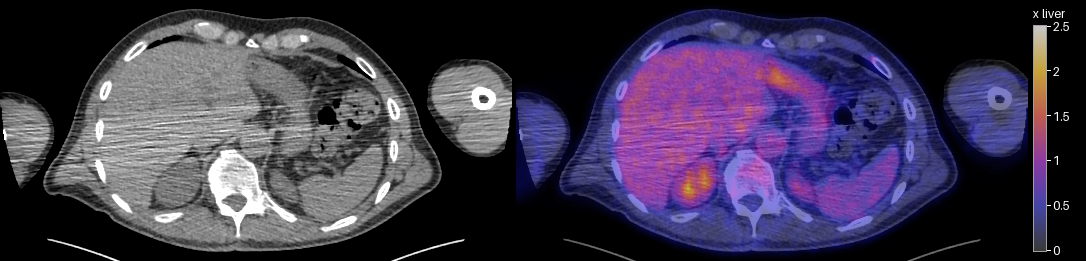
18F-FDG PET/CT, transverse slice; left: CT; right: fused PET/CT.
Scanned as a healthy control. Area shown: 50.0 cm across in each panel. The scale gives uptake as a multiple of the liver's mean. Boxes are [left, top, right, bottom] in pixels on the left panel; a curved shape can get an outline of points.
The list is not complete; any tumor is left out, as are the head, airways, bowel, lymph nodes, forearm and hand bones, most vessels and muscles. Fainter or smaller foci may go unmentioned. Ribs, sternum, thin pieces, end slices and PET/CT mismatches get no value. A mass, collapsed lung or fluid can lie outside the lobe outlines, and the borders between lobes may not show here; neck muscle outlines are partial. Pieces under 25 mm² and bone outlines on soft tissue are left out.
The slice passes through the abdomen.
Structures:
- Right adrenal gland: [192, 149, 206, 154]
- Left kidney: [272, 175, 295, 200]
- Right kidney: [156, 158, 197, 204]; mean uptake 1.4 times the liver's
- Liver: [103, 43, 263, 207]; here 1.0 times the whole liver's mean
- Left upper lobe: [339, 56, 361, 71]
- Spleen: [298, 146, 383, 218]; mean uptake 0.8 times the liver's
- Stomach: [249, 58, 312, 157]; mean uptake 1.0 times the liver's
- Aorta: [239, 130, 268, 157]; mean uptake 0.9 times the liver's
- Inferior vena cava: [193, 133, 220, 149]; mean uptake 0.8 times the liver's
- Left deep back muscles: [243, 216, 305, 240]; mean uptake 0.3 times the liver's
- Right deep back muscles: [174, 213, 233, 240]; mean uptake 0.3 times the liver's
- Left humerus: [471, 87, 495, 109]; mean uptake 0.3 times the liver's
- Sternum: [248, 41, 255, 46]
- Vertebra: [209, 153, 265, 235]; mean uptake 0.8 times the liver's
- Right ribs: [124, 42, 145, 59] and [100, 82, 110, 99] and [97, 120, 102, 139] and [95, 160, 103, 181] and [112, 194, 131, 212] and [155, 213, 180, 221]
- Left ribs: [357, 57, 374, 76] and [388, 99, 397, 118] and [391, 140, 396, 161] and [375, 182, 388, 203] and [263, 195, 296, 221] and [321, 216, 356, 230]